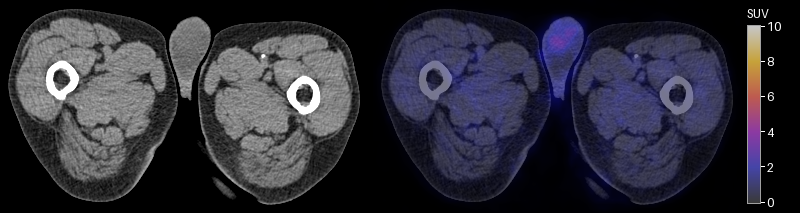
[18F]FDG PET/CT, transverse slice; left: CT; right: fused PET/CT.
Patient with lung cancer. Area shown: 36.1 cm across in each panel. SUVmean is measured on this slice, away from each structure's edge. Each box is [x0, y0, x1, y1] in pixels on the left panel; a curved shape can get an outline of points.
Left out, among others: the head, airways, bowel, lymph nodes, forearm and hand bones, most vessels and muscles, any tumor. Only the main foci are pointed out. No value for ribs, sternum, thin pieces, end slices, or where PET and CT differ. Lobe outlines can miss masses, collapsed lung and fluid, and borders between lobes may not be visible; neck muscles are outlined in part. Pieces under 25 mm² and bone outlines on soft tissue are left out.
Level of the upper thighs, below the pelvic bones.
| Structure | Location | Uptake |
|---|---|---|
| left gluteus maximus | [243, 134, 305, 182] | SUVmean 0.6 |
| right gluteus maximus | [61, 131, 119, 176] | SUVmean 0.6 |
| left femur | [287, 76, 319, 114] | SUVmean 0.6 |
| right femur | [46, 60, 78, 99] | SUVmean 0.5 |